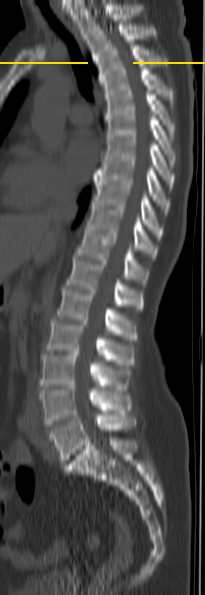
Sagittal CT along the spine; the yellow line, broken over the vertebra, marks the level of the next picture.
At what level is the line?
The slice is at T3.
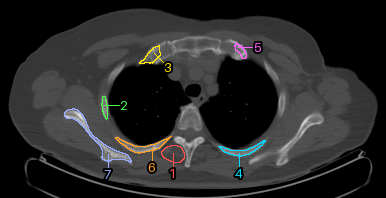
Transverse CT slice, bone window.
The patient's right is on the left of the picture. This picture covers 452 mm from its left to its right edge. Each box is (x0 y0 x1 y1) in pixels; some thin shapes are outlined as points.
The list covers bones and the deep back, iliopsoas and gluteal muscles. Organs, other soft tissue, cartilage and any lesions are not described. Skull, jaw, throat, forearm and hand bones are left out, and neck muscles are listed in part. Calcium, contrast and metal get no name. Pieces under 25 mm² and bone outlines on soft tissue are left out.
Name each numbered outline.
1: right paraspinal muscles
2: right rib 3
3: right rib 1
4: left rib 4
5: left rib 1
6: right rib 4
7: right scapula
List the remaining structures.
T3: (178 105 201 130) and outline 202,138 203,141 195,147 189,164 186,166 186,152 175,140 191,142
Part of T4: (175 136 183 139) and (194 137 201 140)
Left rib 2: (264 61 278 82)
Left rib 3: (278 92 284 116)
Right rib 2: (108 63 123 82)
Sternum: (172 35 220 57)
Left scapula: outline 316,110 323,116 323,121 305,131 289,151 288,159 284,163 277,164 277,156 273,153 250,163 250,159 256,154 284,145 296,132 302,120
Left paraspinal muscles: (193 145 217 163)